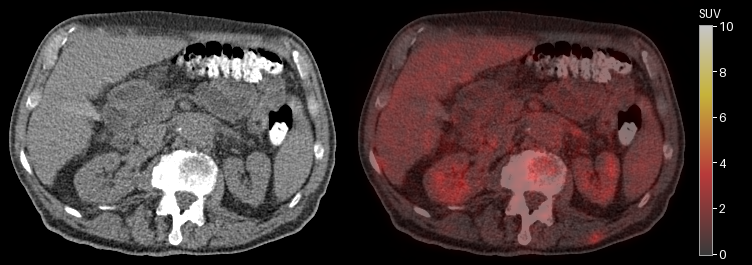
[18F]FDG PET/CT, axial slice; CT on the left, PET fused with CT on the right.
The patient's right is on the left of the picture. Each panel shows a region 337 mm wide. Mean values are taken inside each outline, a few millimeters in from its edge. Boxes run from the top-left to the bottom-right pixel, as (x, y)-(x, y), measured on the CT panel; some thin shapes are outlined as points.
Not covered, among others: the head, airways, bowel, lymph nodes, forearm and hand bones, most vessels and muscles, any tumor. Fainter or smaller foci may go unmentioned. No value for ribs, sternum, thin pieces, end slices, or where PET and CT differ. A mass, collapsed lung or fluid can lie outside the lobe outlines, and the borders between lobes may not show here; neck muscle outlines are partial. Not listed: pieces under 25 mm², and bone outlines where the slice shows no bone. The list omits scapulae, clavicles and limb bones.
The slice passes through the abdomen.
Left adrenal at (223, 128)-(235, 135). The left kidney is at (223, 152)-(270, 204), mean SUV 2.1, above the liver. The right kidney is at (74, 153)-(136, 203), mean SUV 2.2, above the liver. Liver (28, 36)-(186, 184): mean SUV 1.6. Pancreas (134, 95)-(169, 121): mean SUV 1.4, similar to the liver. The spleen is at (274, 122)-(312, 200), mean SUV 1.5, similar to the liver. The stomach with its contents is at (113, 81)-(153, 97), mean SUV 1.1, below the liver. Aorta (176, 118)-(213, 144): mean SUV 1.6, similar to the liver. IVC (137, 122)-(166, 147): mean SUV 1.4, similar to the liver. Left paraspinal muscles, (185, 218)-(253, 246), mean SUV 0.7. The right paraspinal muscles are at (96, 207)-(167, 241), mean SUV 0.7. The left psoas muscle is at (213, 176)-(221, 204). The right psoas muscle is at (139, 167)-(150, 191). Vertebrae (parts of two levels), (153, 152)-(216, 224) and (165, 204)-(195, 243), mean SUV 2.2. Right ribs: (26, 98)-(33, 106) and (20, 150)-(29, 171) and (99, 205)-(110, 209) and (65, 207)-(79, 215). Left ribs at (314, 147)-(323, 157) and (290, 193)-(299, 206).